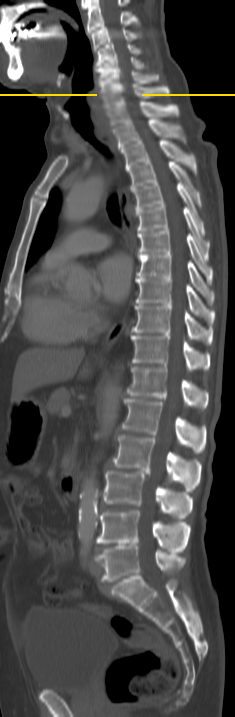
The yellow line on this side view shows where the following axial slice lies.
The line crosses the C7 vertebral body.
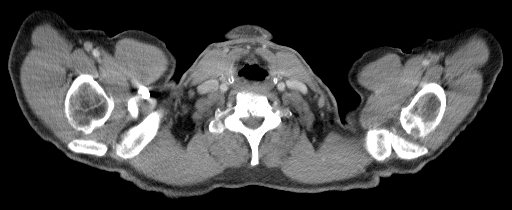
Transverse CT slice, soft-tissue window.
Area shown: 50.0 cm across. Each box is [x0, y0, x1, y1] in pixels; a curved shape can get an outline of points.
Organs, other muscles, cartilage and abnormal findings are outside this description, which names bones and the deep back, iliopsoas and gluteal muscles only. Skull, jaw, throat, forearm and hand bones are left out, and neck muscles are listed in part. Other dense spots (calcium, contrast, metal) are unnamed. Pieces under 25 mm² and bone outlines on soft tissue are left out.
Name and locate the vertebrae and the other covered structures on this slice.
[{"structure": "C7 vertebra", "location": "outline 238,94 265,97 274,114 286,109 291,112 291,115 280,116 274,127 263,132 257,143 256,164 252,164 248,137 226,125 226,119 235,111 and [215, 109, 227, 116]"}, {"structure": "part of T1", "location": "[209, 117, 225, 131]"}, {"structure": "left clavicle", "location": "[365, 130, 391, 159]"}, {"structure": "right clavicle", "location": "[116, 112, 160, 157]"}, {"structure": "left humerus", "location": "[400, 83, 445, 138]"}, {"structure": "right humerus", "location": "[65, 74, 113, 134]"}, {"structure": "left scapula", "location": "[391, 131, 426, 158]"}, {"structure": "right scapula", "location": "[70, 138, 106, 155] and [129, 98, 138, 118]"}, {"structure": "left deep back muscles (part)", "location": "[261, 134, 285, 162]"}, {"structure": "right deep back muscles (part)", "location": "[215, 134, 245, 161]"}]